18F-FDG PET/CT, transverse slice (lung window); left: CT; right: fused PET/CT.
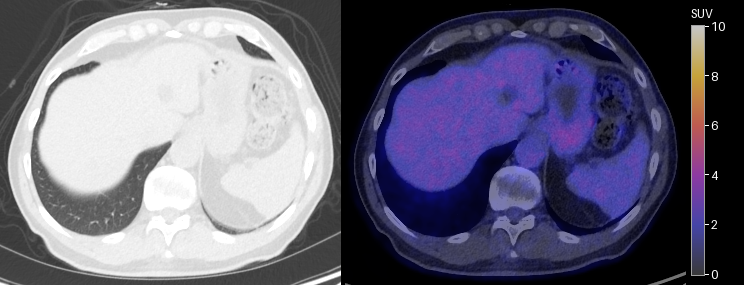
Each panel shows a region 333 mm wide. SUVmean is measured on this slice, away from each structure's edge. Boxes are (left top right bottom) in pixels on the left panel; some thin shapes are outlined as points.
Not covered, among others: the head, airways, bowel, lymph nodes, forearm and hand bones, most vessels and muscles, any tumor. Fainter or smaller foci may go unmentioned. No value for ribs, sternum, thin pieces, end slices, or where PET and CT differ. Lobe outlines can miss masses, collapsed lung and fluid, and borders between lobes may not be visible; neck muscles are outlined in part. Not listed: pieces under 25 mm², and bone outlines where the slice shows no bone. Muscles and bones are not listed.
Level of the lung bases and upper abdomen.
Structures:
Liver: (40 43 205 189); mean SUV 2.5
Lower lobe of the left lung: (205 211 239 233)
Lower lobe of the right lung: outline 89,62 97,64 88,72 63,79 54,88 37,133 40,161 55,182 78,194 102,193 125,178 138,154 171,142 145,177 142,199 134,218 124,229 107,235 86,235 61,226 41,202 31,172 32,134 49,86 64,71; mean SUV 0.9, well below the liver
Upper lobe of the left lung: (237 36 270 58)
Spleen: (221 123 304 215); mean SUV 2.1, below the liver
Stomach with its contents: (188 54 248 155); mean SUV 2.0, below the liver
Aorta: (169 137 200 167); mean SUV 2.2, similar to the liver
IVC: (146 131 156 141)